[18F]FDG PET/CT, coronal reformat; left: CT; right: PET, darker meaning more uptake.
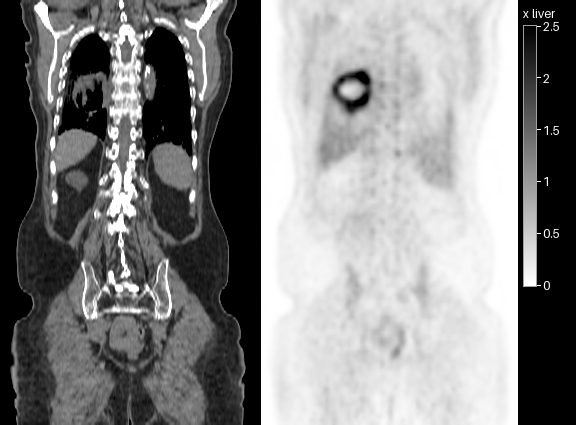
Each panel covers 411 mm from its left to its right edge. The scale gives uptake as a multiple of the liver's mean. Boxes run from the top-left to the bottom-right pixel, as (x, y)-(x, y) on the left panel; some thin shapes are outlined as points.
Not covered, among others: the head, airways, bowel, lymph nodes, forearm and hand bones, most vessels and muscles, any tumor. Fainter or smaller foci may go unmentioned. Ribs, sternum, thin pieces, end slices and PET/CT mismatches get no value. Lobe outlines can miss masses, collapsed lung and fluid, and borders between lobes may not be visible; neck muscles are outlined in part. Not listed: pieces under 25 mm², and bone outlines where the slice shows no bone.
The plane lies in the back part of the trunk.
Right kidney: (84, 178)-(85, 183). Liver (55, 131)-(96, 171): mean uptake on this slice 1.0 times the whole liver's mean. Lower lobe of the left lung, (143, 53)-(191, 155), about 0.4 x liver. The lower lobe of the right lung is at outline (69, 72) (71, 75) (76, 75) (74, 80) (71, 81) (69, 96) (80, 106) (81, 111) (85, 112) (86, 116) (93, 116) (94, 112) (105, 109) (103, 140) (98, 133) (93, 133) (92, 130) (83, 130) (82, 127) (69, 127) (68, 130) (59, 130) (61, 127) (62, 103) (64, 102), about 0.7 x liver. Upper lobe of the left lung, (146, 28)-(186, 77), about 0.3 x liver. Upper lobe of the right lung (69, 34)-(108, 74): about 0.5 x liver. Spleen (152, 144)-(191, 190): about 0.8 x liver. The aorta is at (143, 69)-(155, 102). The left paraspinal muscles are at (126, 203)-(162, 271) and (126, 0)-(145, 27), about 0.4 x liver. The right paraspinal muscles are at (85, 231)-(117, 274) and (100, 3)-(118, 30), about 0.4 x liver. The left gluteus maximus is at (146, 297)-(213, 424), about 0.3 x liver. The right gluteus maximus is at (44, 294)-(111, 424), about 0.3 x liver. Left gluteus medius, (168, 269)-(186, 308), about 0.2 x liver. The right gluteus medius is at (67, 269)-(83, 305), about 0.3 x liver. The left iliac bone is at (153, 259)-(170, 318), about 0.6 x liver. The right iliac bone is at (81, 262)-(99, 318), about 0.6 x liver. Sacrum (95, 281)-(156, 318): about 0.3 x liver. The left scapula is at outline (206, 0) (221, 0) (221, 2) (216, 8) (212, 9) (211, 15) (198, 31) (205, 56) (205, 90) (202, 99) (200, 99) (199, 94) (204, 86) (202, 47) (198, 43) (195, 28) (187, 27) (186, 22) (197, 22) (201, 18) (206, 8), about 0.4 x liver. Right scapula, outline (37, 3) (44, 3) (46, 6) (47, 18) (54, 31) (66, 31) (67, 28) (71, 28) (69, 33) (64, 33) (63, 36) (57, 37) (55, 65) (50, 75) (50, 93) (52, 94) (50, 102) (48, 99) (48, 75) (53, 61) (55, 41) (53, 34) (48, 27) (45, 27) (38, 15) (35, 8), about 0.4 x liver. The vertebrae (parts of 17 levels) are at (119, 0)-(123, 8) and (121, 12)-(126, 21) and (142, 16)-(147, 24) and (119, 25)-(134, 36) and (108, 34)-(123, 43) and (129, 34)-(142, 43) and (117, 47)-(122, 65) and (129, 47)-(137, 65) and (113, 66)-(137, 80) and (113, 81)-(137, 96) and (113, 97)-(138, 111) and (113, 112)-(126, 124) and (129, 112)-(137, 124) and (113, 128)-(118, 140) and (130, 128)-(135, 140) and (111, 144)-(118, 158) and (129, 144)-(136, 158) and (109, 162)-(120, 190) and (124, 162)-(136, 190) and outline (113, 181) (115, 193) (126, 194) (127, 197) (130, 193) (130, 184) (133, 184) (137, 196) (135, 199) (129, 200) (129, 215) (126, 215) (126, 212) (123, 211) (121, 202) (118, 211) (115, 211) (113, 215) (113, 197) (100, 196) (100, 191) (110, 190) and (106, 200)-(112, 215) and (130, 206)-(135, 215) and (94, 209)-(101, 218) and (111, 216)-(126, 233) and (105, 222)-(110, 230) and (118, 234)-(123, 246) and (121, 250)-(124, 265) and (121, 266)-(129, 277) and (111, 272)-(114, 283), about 0.7 x liver. Right ribs at outline (89, 25) (92, 25) (93, 30) (90, 30) (89, 33) (84, 33) (83, 36) (79, 36) (78, 40) (75, 40) (74, 43) (72, 43) (70, 46) (72, 37) (74, 37) (75, 34) (78, 34) (79, 31) (82, 31) (83, 28) (88, 28) and (100, 31)-(106, 40) and (111, 47)-(115, 55) and (62, 53)-(69, 65) and (113, 62)-(115, 68) and (60, 69)-(65, 77) and (59, 81)-(63, 90) and (56, 97)-(61, 108) and (54, 116)-(58, 130) and (108, 128)-(110, 136) and (51, 137)-(54, 149) and (106, 150)-(107, 155) and (51, 162)-(54, 174) and (100, 175)-(107, 183) and (52, 191)-(56, 202). Left ribs: (154, 19)-(174, 27) and (144, 31)-(151, 36) and (179, 37)-(188, 46) and (138, 47)-(143, 55) and (185, 53)-(192, 65) and (137, 62)-(140, 68) and (188, 69)-(193, 80) and (190, 87)-(194, 99) and (191, 106)-(194, 121) and (138, 109)-(140, 115) and (192, 131)-(196, 143) and (137, 131)-(140, 136) and (139, 150)-(143, 158) and (193, 156)-(196, 168) and (141, 178)-(147, 186) and (190, 191)-(194, 202).
Increased uptake in the chest, right of the midline, next to the lower lobe of the right lung and the upper lobe of the right lung covers (71, 69)-(110, 115) (peak above the display maximum of 2.5 x liver).